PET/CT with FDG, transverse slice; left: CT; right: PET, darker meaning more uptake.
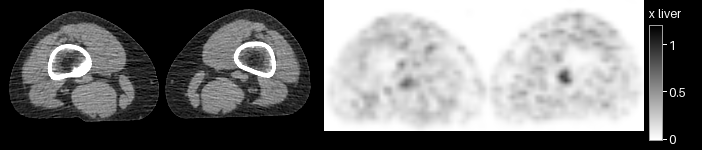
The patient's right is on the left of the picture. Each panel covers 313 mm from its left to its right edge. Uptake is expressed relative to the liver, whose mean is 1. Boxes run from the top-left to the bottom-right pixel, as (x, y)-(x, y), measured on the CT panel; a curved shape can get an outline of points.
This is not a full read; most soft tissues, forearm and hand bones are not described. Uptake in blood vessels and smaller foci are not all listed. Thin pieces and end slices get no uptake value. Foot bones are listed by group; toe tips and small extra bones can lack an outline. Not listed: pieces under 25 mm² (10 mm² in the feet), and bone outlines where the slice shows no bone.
The slice passes through the thighs.
| Structure | Location | Uptake |
|---|---|---|
| left femur | (234, 41)-(275, 77) | mean uptake 0.1 times the liver's |
| right femur | (47, 44)-(91, 80) | mean uptake 0.2 times the liver's |